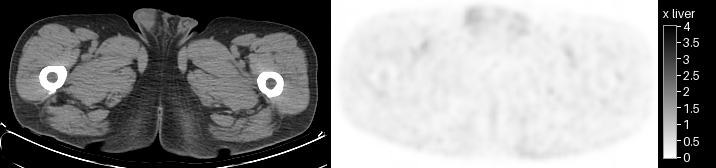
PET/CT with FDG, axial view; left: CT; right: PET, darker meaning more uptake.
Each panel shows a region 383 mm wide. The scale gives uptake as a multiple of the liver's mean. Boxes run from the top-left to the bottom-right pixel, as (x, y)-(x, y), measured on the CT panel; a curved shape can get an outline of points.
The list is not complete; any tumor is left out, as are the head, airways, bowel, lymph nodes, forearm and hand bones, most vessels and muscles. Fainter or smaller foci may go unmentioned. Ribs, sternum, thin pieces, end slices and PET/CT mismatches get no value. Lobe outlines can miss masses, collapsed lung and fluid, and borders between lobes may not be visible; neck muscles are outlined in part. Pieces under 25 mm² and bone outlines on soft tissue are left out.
Upper thighs.
Outlined structures:
Left gluteus maximus: (214, 110)-(273, 140); mean uptake 0.2 times the liver's
Right gluteus maximus: (44, 107)-(105, 133); mean uptake 0.3 times the liver's
Left femur: (257, 71)-(283, 97); mean uptake 0.3 times the liver's
Right femur: (39, 65)-(66, 92); mean uptake 0.3 times the liver's